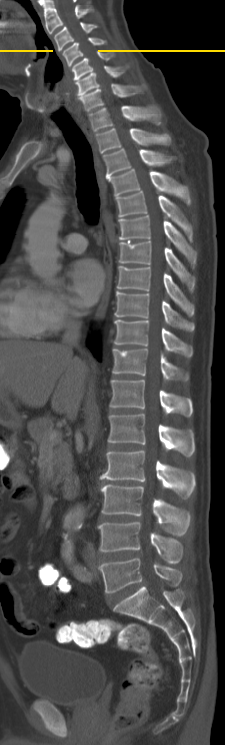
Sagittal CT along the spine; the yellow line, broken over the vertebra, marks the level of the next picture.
Level: C4.
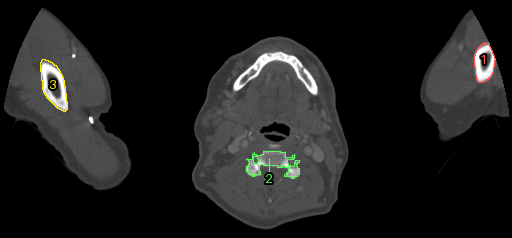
Axial CT, bone window.
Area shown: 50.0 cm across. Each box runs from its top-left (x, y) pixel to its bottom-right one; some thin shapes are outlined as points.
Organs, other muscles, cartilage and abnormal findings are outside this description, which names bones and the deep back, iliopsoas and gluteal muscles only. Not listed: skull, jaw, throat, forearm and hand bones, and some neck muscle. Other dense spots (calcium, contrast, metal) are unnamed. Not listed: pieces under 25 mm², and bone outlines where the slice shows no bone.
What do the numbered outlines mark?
1: left humerus
2: C4
3: right humerus
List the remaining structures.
Part of C3: (269, 145) to (279, 147)